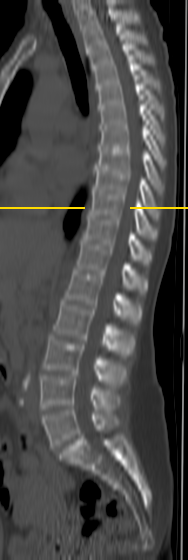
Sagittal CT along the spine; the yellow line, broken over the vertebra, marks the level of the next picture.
The line crosses the T10 vertebral body.
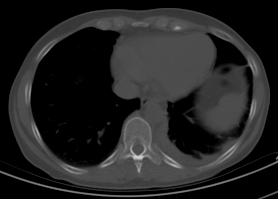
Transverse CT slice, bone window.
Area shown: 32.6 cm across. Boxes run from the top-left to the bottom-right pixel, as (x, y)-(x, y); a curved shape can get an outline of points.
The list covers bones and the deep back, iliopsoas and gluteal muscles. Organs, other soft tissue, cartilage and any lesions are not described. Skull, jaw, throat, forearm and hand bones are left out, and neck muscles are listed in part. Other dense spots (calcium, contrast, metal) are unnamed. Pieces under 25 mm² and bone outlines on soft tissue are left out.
Part of T9: (135, 162)-(141, 171). T10 vertebra at (118, 117)-(160, 164). The left 6th rib is at (215, 30)-(232, 41). Left 7th rib at (248, 58)-(257, 76). Left 8th rib at (249, 100)-(255, 121). The left 9th rib is at (198, 144)-(237, 170). Left 10th rib at (154, 144)-(181, 168). Right 6th rib at (36, 41)-(54, 61). The right 7th rib is at (25, 84)-(30, 105). Right 8th rib at (32, 123)-(44, 149). Right 9th rib at (62, 164)-(86, 173). Right 10th rib: (101, 145)-(122, 166). Left deep back muscles at (142, 161)-(180, 179). The right deep back muscles are at (98, 161)-(135, 178).